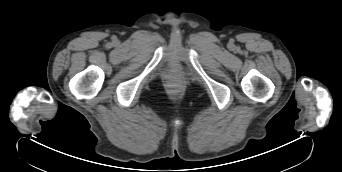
Axial CT, soft-tissue window.
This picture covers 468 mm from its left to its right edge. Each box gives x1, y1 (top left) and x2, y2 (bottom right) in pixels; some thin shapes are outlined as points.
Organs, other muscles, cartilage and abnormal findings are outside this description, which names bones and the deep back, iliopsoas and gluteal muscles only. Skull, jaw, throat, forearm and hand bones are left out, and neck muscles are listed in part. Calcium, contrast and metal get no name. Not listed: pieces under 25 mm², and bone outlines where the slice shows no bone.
The slice passes through the pelvis.
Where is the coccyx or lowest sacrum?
At x1=175 y1=121 x2=179 y2=124.
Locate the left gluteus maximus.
At x1=189 y1=106 x2=258 y2=151.
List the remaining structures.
Right gluteus maximus: x1=93 y1=107 x2=163 y2=152
Right inferior pubic (ischiopubic) ramus and ischium: outline 160,47 162,55 158,62 140,80 129,104 121,104 117,96 117,87 139,76
Right iliopsoas: x1=91 y1=51 x2=104 y2=65
Left iliopsoas: x1=244 y1=61 x2=253 y2=70
Right femur: x1=69 y1=65 x2=104 y2=99
Left inferior pubic (ischiopubic) ramus and ischium: outline 189,50 196,53 198,63 208,77 228,88 229,97 222,108 218,107 210,88 191,63 188,57
Left femur: x1=241 y1=69 x2=274 y2=102